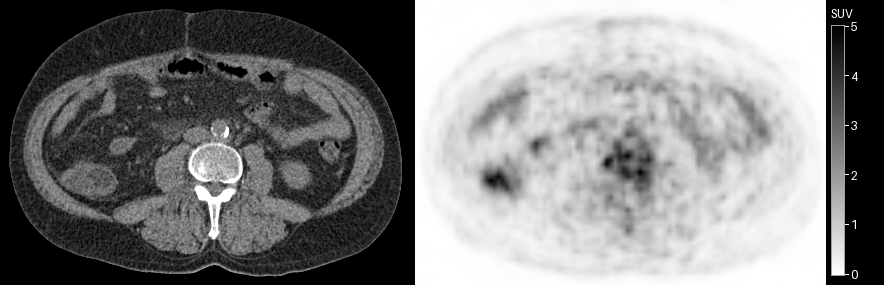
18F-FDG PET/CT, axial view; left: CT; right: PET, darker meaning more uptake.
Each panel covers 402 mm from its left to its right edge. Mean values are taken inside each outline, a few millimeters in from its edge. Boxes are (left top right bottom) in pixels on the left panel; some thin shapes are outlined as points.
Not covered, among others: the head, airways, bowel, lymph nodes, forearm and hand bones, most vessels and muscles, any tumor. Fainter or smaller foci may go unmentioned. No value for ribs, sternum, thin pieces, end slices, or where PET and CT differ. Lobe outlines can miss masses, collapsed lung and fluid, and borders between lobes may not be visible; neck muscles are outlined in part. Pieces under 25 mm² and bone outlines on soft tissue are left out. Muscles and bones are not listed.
Abdomen.
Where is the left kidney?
At (283 164 309 188).
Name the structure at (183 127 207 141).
IVC, mean SUV 1.4.
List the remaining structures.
Aorta: (211 119 228 135); mean SUV 2.3
There is increased uptake outside the named organs at (72 173 89 185) (SUV up to 4.9 here).